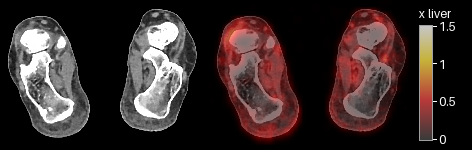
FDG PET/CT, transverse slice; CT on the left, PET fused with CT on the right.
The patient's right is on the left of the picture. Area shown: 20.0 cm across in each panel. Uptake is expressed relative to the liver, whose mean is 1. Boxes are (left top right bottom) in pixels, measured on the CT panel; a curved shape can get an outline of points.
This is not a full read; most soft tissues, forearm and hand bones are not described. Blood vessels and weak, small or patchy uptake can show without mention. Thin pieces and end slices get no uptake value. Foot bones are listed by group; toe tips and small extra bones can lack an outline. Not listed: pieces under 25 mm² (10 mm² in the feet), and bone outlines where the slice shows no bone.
The slice passes through the ankles or feet.
On this slice:
Left tarsal bones: (136 22 182 117); mean uptake 0.1 times the liver's
Right tarsal bones: (19 29 73 121) and (57 38 64 48); mean uptake 0.1 times the liver's